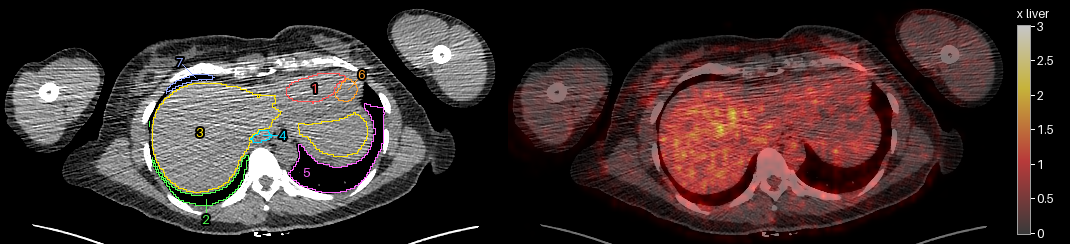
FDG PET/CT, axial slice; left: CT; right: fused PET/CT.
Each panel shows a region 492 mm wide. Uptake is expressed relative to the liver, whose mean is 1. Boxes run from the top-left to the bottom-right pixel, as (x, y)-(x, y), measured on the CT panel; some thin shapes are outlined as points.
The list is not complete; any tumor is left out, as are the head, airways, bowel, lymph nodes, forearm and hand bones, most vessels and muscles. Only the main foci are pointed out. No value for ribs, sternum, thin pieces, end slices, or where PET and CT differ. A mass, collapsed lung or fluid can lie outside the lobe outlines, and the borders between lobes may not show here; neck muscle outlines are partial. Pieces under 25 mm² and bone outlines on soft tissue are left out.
Level of the lung bases and upper abdomen.
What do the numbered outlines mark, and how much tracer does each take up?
1: right ventricle, mean uptake 0.7 times the liver's
2: right lower lobe
3: liver, mean uptake on this slice 1.0 times the whole liver's mean
4: inferior vena cava
5: left lower lobe, mean uptake 0.3 times the liver's
6: myocardium
7: right middle lobe
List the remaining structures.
Left upper lobe: (364, 86)-(381, 106)
Aorta: (276, 143)-(297, 165); mean uptake 0.8 times the liver's
Left deep back muscles: (272, 193)-(317, 214); mean uptake 0.3 times the liver's
Right deep back muscles: (224, 195)-(263, 218); mean uptake 0.3 times the liver's
Left humerus: (432, 45)-(451, 63); mean uptake 0.2 times the liver's
Right humerus: (38, 83)-(58, 101); mean uptake 0.2 times the liver's
Vertebrae (parts of two levels): (249, 148)-(293, 195) and (254, 187)-(277, 200)
Right ribs: (171, 64)-(214, 80) and (143, 102)-(154, 121) and (144, 144)-(151, 171) and (224, 174)-(251, 204) and (169, 196)-(200, 214)
Left ribs: (321, 56)-(356, 71) and (380, 93)-(390, 112) and (383, 130)-(388, 152) and (351, 170)-(374, 195) and outline (283, 171) (301, 187) (328, 195) (330, 198) (314, 198) (296, 194) (282, 180)